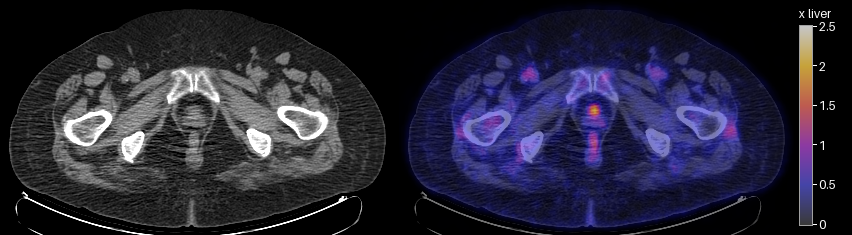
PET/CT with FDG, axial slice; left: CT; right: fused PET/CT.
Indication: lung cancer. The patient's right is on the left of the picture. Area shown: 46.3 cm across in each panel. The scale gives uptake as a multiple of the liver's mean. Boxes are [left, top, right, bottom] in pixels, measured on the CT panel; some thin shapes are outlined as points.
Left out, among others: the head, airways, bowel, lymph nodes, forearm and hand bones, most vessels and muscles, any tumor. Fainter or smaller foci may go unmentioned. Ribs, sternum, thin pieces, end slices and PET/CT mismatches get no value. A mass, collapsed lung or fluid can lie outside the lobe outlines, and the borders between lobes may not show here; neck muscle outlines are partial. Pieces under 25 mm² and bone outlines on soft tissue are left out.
Pelvic level.
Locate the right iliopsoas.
At [99, 87, 111, 105].
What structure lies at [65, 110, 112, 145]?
Right femur, mean uptake 0.6 times the liver's.
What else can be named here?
Left ischium: [247, 128, 270, 156]; mean uptake 0.4 times the liver's
Right gluteus maximus: [56, 145, 164, 191]; mean uptake 0.3 times the liver's
Right ischium: [122, 132, 143, 161]; mean uptake 0.6 times the liver's
Left gluteus maximus: [219, 138, 339, 188]; mean uptake 0.3 times the liver's
Right femoral vein: [133, 73, 137, 79]
Left femur: [277, 105, 327, 139]; mean uptake 0.4 times the liver's
Left iliopsoas: [274, 83, 291, 101]; mean uptake 0.3 times the liver's
Right pubic bone: [167, 69, 192, 103]; mean uptake 0.6 times the liver's
Left pubic bone: [194, 69, 219, 102]; mean uptake 0.7 times the liver's